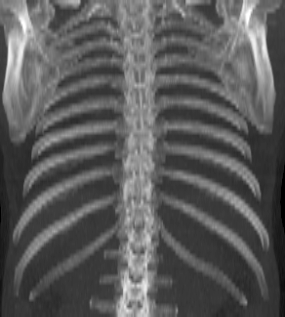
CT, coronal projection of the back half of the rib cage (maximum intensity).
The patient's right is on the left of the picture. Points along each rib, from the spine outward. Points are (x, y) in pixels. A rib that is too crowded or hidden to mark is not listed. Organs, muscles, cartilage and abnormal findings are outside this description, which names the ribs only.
Right 1st rib: (105, 3) (84, 8)
Right 2nd rib: (105, 12)
Right 3rd rib: (106, 27) (85, 29)
Right 4th rib: (108, 43) (87, 47)
Right 5th rib: (109, 62) (88, 64) (68, 72)
Right 6th rib: (109, 81) (89, 82) (69, 90)
Right 7th rib: (110, 101) (89, 106) (68, 111)
Right 8th rib: (110, 126) (89, 128) (69, 135)
Right 9th rib: (110, 147) (89, 151) (68, 158)
Right 10th rib: (108, 170) (87, 177) (66, 187)
Right 11th rib: (108, 200) (87, 209) (68, 221)
Right 12th rib: (109, 233) (88, 250) (66, 264)
Left 1st rib: (163, 1) (184, 7)
Left 2nd rib: (163, 12) (205, 23)
Left 3rd rib: (164, 24) (185, 24) (207, 33)
Left 4th rib: (166, 41) (187, 41)
Left 5th rib: (167, 60) (188, 60) (208, 68)
Left 6th rib: (168, 80) (190, 79) (209, 86)
Left 7th rib: (168, 101) (189, 101) (210, 108)
Left 8th rib: (169, 126) (189, 126) (210, 131)
Left 9th rib: (168, 147) (189, 151) (209, 156)
Left 10th rib: (167, 171) (187, 177) (207, 187)
Left 11th rib: (166, 198) (187, 210) (209, 223)
Left 12th rib: (167, 238) (188, 257) (208, 269)